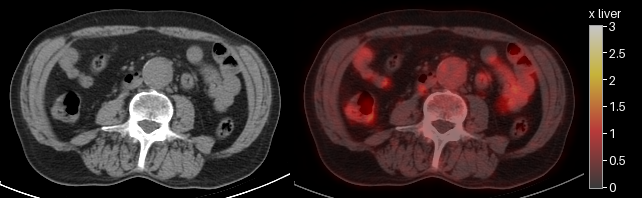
18F-FDG PET/CT, axial view; left: CT; right: fused PET/CT.
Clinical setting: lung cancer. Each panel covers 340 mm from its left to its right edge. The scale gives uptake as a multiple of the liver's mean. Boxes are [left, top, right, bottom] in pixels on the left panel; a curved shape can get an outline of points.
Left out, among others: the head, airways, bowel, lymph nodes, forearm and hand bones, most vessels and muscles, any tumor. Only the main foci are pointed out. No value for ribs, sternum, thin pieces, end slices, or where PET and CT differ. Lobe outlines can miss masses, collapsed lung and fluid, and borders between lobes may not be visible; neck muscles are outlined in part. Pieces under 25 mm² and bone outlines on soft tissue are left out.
Abdominal level.
Aorta, [142, 58, 172, 87], about 0.7 x liver. IVC: [130, 80, 140, 87]. Left paraspinal muscles, [149, 144, 200, 177], about 0.3 x liver. Right paraspinal muscles, [84, 136, 137, 175], about 0.3 x liver. Left psoas muscle [174, 97, 192, 132]: about 0.3 x liver. The right psoas muscle is at [97, 97, 122, 124], about 0.3 x liver. The vertebra is at outline 152,91 165,96 170,102 172,114 167,127 179,137 154,140 147,148 140,167 140,141 128,132 123,134 103,128 126,123 131,118 129,108 133,98 137,94, about 0.6 x liver.